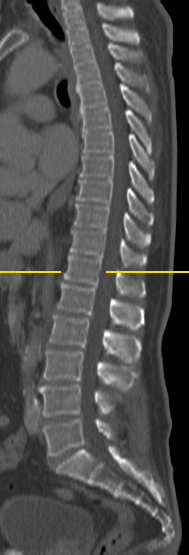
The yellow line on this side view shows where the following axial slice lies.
The slice is at T12.
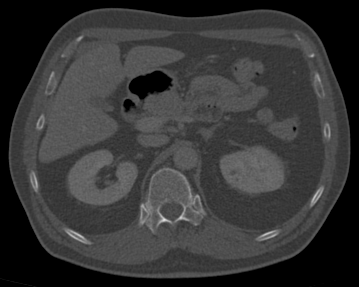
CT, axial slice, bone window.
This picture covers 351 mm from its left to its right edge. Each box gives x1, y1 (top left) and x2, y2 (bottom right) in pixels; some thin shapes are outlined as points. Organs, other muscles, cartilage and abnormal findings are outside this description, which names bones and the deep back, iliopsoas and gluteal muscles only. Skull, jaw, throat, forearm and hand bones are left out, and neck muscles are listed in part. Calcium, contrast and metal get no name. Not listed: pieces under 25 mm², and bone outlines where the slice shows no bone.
| Structure | Location |
|---|---|
| T12 vertebra | x1=145 y1=168 x2=201 y2=232 |
| left 8th rib | x1=313 y1=79 x2=323 y2=96 |
| left 9th rib | x1=324 y1=122 x2=329 y2=138 |
| left 10th rib | x1=310 y1=185 x2=323 y2=205 |
| left 11th rib | x1=256 y1=229 x2=280 y2=239 |
| left 12th rib | x1=192 y1=195 x2=204 y2=214 |
| right 8th rib | x1=45 y1=79 x2=55 y2=93 |
| right 9th rib | x1=36 y1=114 x2=44 y2=128 |
| right 10th rib | x1=30 y1=171 x2=37 y2=191 |
| right 11th rib | x1=62 y1=228 x2=89 y2=242 |
| right 12th rib | x1=138 y1=204 x2=147 y2=225 |
| left deep back muscles | x1=179 y1=225 x2=251 y2=256 |
| right deep back muscles | x1=102 y1=229 x2=169 y2=259 |